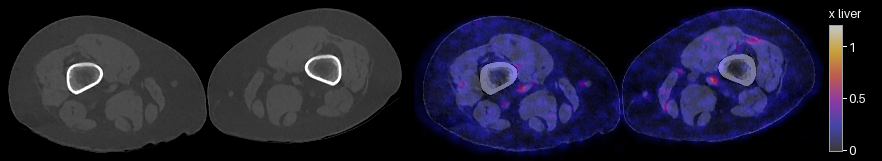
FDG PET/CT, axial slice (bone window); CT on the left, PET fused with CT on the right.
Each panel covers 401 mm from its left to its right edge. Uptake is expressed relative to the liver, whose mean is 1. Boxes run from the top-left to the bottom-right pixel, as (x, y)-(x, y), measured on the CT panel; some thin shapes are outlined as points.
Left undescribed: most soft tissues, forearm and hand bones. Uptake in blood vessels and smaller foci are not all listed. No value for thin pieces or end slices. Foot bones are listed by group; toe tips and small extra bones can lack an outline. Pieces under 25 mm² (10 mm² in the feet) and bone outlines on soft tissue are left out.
Thigh level.
| Structure | Location | Uptake |
|---|---|---|
| left femur | (304, 53)-(342, 84) | about 0.1 x liver |
| right femur | (66, 61)-(104, 94) | about 0.1 x liver |